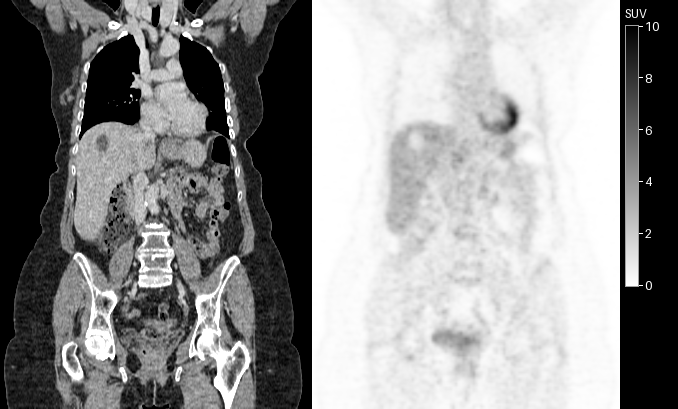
18F-FDG PET/CT, coronal reformat; left: CT; right: PET, darker meaning more uptake.
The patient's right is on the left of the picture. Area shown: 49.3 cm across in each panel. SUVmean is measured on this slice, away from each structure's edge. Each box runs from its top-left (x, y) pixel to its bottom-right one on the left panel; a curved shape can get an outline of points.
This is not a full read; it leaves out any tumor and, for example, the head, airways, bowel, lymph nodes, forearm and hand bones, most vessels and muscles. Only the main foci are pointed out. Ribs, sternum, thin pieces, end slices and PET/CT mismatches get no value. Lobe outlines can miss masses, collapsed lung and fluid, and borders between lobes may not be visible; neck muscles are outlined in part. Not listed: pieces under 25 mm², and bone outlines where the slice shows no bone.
The plane lies in the middle of the trunk.
Bladder at (125, 338) to (130, 339). Liver, (73, 122) to (155, 239), mean SUV 2.8. Lower lobe of the left lung at (206, 114) to (228, 138). The lower lobe of the right lung is at (80, 111) to (135, 136), mean SUV 0.6. The middle lobe of the right lung is at (84, 88) to (139, 119), mean SUV 0.6. Upper lobe of the left lung (180, 38) to (226, 119): mean SUV 0.5. The upper lobe of the right lung is at (86, 36) to (138, 97), mean SUV 0.4. Pancreas at (172, 165) to (184, 173). The stomach with its contents is at (164, 141) to (205, 168), mean SUV 2.5. Left lobe of the thyroid (159, 0) to (171, 25): mean SUV 1.5. The right lobe of the thyroid is at (141, 0) to (151, 22), mean SUV 1.4. The heart muscle is at outline (187, 99) (195, 99) (205, 107) (207, 113) (205, 127) (195, 136) (178, 136) (171, 132) (169, 118) (176, 128) (181, 131) (190, 131) (196, 127) (200, 117) (199, 109), mean SUV 5.2. The left atrium is at (154, 83) to (184, 115), mean SUV 2.0. Right atrium, (140, 99) to (165, 130), mean SUV 1.7. The left ventricle is at (170, 101) to (199, 130), mean SUV 3.4. Aorta, (145, 184) to (158, 213) and (159, 39) to (179, 57), mean SUV 1.8. The left iliac vein is at (176, 278) to (184, 294). Right iliac vein at (127, 278) to (130, 284). IVC, (133, 169) to (146, 224) and (140, 122) to (153, 138), mean SUV 1.9. Portal or splenic vein at (169, 169) to (173, 172). Pulmonary artery, (150, 60) to (181, 80), mean SUV 1.7. The left gluteus medius is at (227, 266) to (252, 339), mean SUV 0.8. The right gluteus medius is at (54, 261) to (81, 342), mean SUV 0.8. Left gluteus minimus, (219, 296) to (230, 340), mean SUV 1.0. Right gluteus minimus, (76, 293) to (90, 340), mean SUV 0.8. The left iliopsoas muscle is at (174, 235) to (221, 292), mean SUV 1.0. Right iliopsoas muscle, (91, 240) to (132, 290), mean SUV 1.0. The left iliac bone and acetabulum are at outline (232, 255) (238, 257) (239, 264) (233, 268) (224, 283) (220, 295) (218, 306) (220, 335) (218, 337) (204, 337) (198, 340) (196, 346) (202, 355) (194, 354) (190, 357) (189, 347) (198, 318) (196, 298) (199, 295) (209, 295) (215, 290) (220, 282) (225, 263), mean SUV 1.2. The left ischiopubic ramus is at (175, 366) to (180, 380). Right iliac bone and acetabulum outline (76, 251) (85, 257) (93, 284) (100, 291) (111, 291) (116, 298) (114, 307) (111, 308) (108, 315) (111, 337) (114, 341) (113, 357) (101, 359) (96, 353) (102, 348) (102, 341) (96, 337) (88, 339) (86, 335) (92, 296) (86, 278) (73, 258): mean SUV 1.1. Right ischiopubic ramus and ischium at (119, 368) to (126, 382). The sacrum is at (138, 274) to (171, 286), mean SUV 1.8. The left clavicle is at (191, 19) to (201, 27). Right clavicle: (109, 21) to (118, 29). Left femur, (197, 332) to (249, 408), mean SUV 0.7. Right femur, (62, 341) to (81, 380) and (85, 336) to (104, 354), mean SUV 0.6. The vertebrae (parts of three levels) are at (147, 223) to (160, 226) and (139, 233) to (169, 250) and (138, 253) to (173, 271), mean SUV 1.4. The right ribs are at (117, 32) to (126, 38) and (97, 47) to (102, 52) and (84, 64) to (89, 72) and (82, 83) to (85, 91) and (80, 99) to (83, 108) and (78, 113) to (81, 121) and (75, 126) to (80, 136) and (72, 144) to (76, 153) and (71, 165) to (74, 173) and (70, 191) to (72, 198). The left ribs are at (182, 34) to (191, 40) and (207, 47) to (210, 52) and (219, 64) to (224, 72) and (224, 84) to (228, 91) and (225, 99) to (228, 112) and (227, 116) to (231, 127) and (229, 129) to (233, 140) and (231, 146) to (235, 155) and (235, 167) to (239, 175) and (238, 191) to (240, 200).
There is increased uptake at (146, 338) to (158, 346) and (135, 334) to (140, 337) (brightest of these: SUV up to 4.9 here).